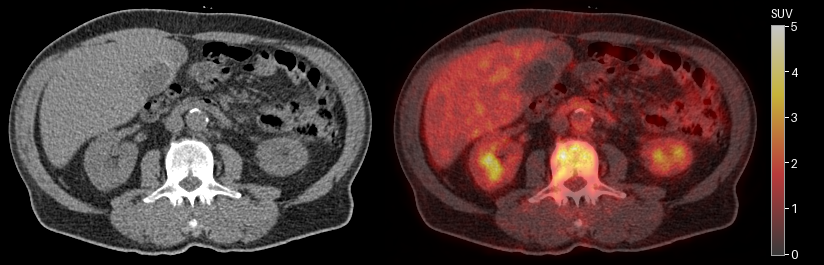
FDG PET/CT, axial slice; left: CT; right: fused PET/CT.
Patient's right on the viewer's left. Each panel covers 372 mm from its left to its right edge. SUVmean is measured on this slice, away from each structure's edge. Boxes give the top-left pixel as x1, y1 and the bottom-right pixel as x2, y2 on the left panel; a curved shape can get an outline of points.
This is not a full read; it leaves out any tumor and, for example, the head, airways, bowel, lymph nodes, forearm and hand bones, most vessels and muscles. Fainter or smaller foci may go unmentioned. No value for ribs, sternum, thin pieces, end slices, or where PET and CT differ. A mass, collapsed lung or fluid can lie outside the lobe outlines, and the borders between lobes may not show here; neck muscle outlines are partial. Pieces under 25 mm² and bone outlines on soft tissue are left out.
Abdomen.
[{"structure": "gallbladder", "location": "x1=141 y1=63 x2=172 y2=94", "uptake": "SUVmean 0.4"}, {"structure": "left kidney", "location": "x1=256 y1=136 x2=308 y2=175", "uptake": "SUVmean 2.2"}, {"structure": "right kidney", "location": "x1=84 y1=130 x2=137 y2=189", "uptake": "SUVmean 2.2"}, {"structure": "liver", "location": "x1=39 y1=29 x2=186 y2=166", "uptake": "SUVmean 1.5"}, {"structure": "aorta", "location": "x1=186 y1=109 x2=208 y2=131", "uptake": "SUVmean 1.5"}, {"structure": "inferior vena cava", "location": "x1=164 y1=115 x2=183 y2=131", "uptake": "SUVmean 0.8"}, {"structure": "left deep back muscles", "location": "x1=199 y1=195 x2=272 y2=239", "uptake": "SUVmean 0.6"}, {"structure": "right deep back muscles", "location": "x1=115 y1=201 x2=189 y2=242", "uptake": "SUVmean 0.6"}, {"structure": "left psoas", "location": "x1=218 y1=146 x2=240 y2=182", "uptake": "SUVmean 0.6"}, {"structure": "right psoas", "location": "x1=141 y1=150 x2=160 y2=186", "uptake": "SUVmean 0.5"}, {"structure": "vertebra", "location": "x1=144 y1=139 x2=240 y2=205", "uptake": "SUVmean 3.0"}]
Increased uptake in or close to the right kidney lies at x1=100 y1=156 x2=106 y2=163; peak SUV 4.4 in this picture.